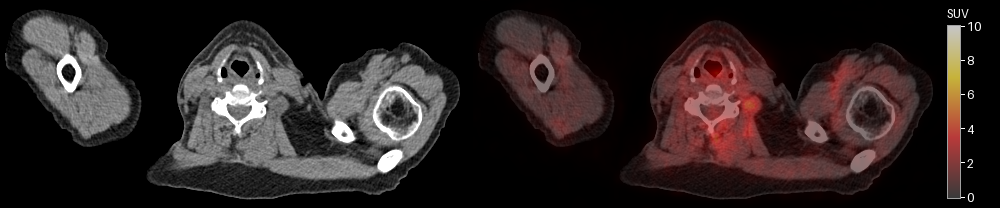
PET/CT with FDG, axial view; left: CT; right: fused PET/CT.
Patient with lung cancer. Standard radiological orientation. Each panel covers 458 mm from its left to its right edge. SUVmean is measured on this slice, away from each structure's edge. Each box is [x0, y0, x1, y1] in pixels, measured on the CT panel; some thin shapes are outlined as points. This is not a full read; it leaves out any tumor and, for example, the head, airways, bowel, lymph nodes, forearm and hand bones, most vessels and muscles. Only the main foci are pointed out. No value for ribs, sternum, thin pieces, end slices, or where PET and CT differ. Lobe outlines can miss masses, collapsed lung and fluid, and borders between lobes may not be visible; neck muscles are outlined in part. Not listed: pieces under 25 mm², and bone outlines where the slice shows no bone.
The slice passes through the middle of the neck.
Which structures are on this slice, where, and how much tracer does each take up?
Left clavicle [332, 119, 354, 142]: mean SUV 0.8. The left humerus is at [373, 86, 421, 140], mean SUV 0.5. Right humerus, [57, 54, 80, 92], mean SUV 0.6. Left scapula, [378, 150, 402, 172], mean SUV 0.8. The cervical vertebrae (parts of two levels) are at [234, 85, 248, 92] and outline 228,91 238,101 252,93 256,95 254,101 258,104 267,101 263,104 265,114 244,121 239,127 239,134 227,115 212,109 214,99 222,101, mean SUV 1.8.
Focal uptake in the middle of the neck, left of the midline, beside the spine, at [270, 98, 283, 117]: SUV up to 4.6 here. A focus of increased uptake lies in the middle of the neck, near the midline, next to the spine, at [238, 121, 253, 149]; SUV up to 4.4 here. A focus of increased uptake lies in the middle of the neck, near the midline, in front of the spine, at [239, 70, 248, 77]; SUV up to 3.9 here. A focus of increased uptake lies in the middle of the neck, left of the midline, beside the spine, at [271, 119, 278, 136]; SUV up to 3.9 here.